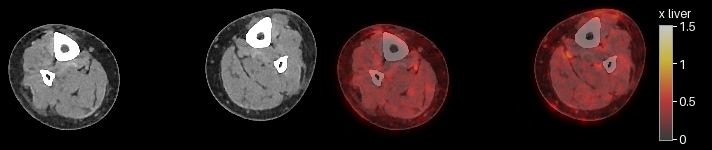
18F-FDG PET/CT, axial view; left: CT; right: fused PET/CT.
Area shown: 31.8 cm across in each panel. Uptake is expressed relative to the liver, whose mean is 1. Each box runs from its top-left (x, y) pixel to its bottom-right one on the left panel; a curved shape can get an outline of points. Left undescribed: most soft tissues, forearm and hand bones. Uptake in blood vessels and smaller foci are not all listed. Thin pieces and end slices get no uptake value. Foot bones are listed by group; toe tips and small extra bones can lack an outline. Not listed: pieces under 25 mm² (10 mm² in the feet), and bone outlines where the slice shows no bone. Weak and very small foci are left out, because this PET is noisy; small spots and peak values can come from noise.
Lower legs.
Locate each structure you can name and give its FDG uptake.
Left fibula at (274, 55) to (287, 73). Right fibula at (41, 69) to (54, 85). The left tibia is at (247, 17) to (272, 48), mean uptake 0.1 times the liver's. Right tibia, (53, 32) to (80, 62), mean uptake 0.1 times the liver's.